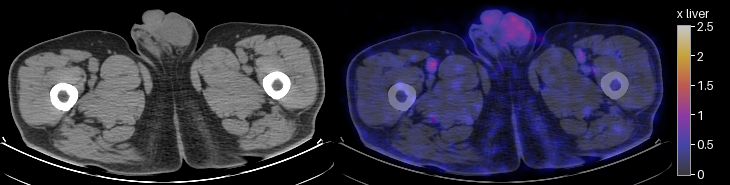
PET/CT with FDG, axial view; CT on the left, PET fused with CT on the right.
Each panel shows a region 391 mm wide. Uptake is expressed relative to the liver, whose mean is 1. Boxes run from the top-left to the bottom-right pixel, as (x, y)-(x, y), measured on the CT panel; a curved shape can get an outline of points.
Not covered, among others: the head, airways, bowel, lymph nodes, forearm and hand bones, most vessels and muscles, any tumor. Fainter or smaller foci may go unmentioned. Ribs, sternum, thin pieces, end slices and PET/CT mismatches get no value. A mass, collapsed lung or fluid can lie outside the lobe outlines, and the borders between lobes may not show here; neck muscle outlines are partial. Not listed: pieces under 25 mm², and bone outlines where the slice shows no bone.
Level of the upper thighs, below the pelvic bones.
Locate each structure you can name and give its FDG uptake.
Anatomy and uptake:
Left gluteus maximus: (245, 112)-(291, 147); mean uptake 0.3 times the liver's
Right gluteus maximus: (56, 127)-(133, 161); mean uptake 0.2 times the liver's
Left femur: (263, 71)-(290, 98); mean uptake 0.3 times the liver's
Right femur: (50, 83)-(77, 110); mean uptake 0.3 times the liver's